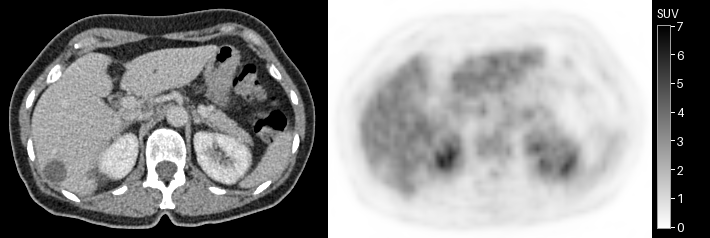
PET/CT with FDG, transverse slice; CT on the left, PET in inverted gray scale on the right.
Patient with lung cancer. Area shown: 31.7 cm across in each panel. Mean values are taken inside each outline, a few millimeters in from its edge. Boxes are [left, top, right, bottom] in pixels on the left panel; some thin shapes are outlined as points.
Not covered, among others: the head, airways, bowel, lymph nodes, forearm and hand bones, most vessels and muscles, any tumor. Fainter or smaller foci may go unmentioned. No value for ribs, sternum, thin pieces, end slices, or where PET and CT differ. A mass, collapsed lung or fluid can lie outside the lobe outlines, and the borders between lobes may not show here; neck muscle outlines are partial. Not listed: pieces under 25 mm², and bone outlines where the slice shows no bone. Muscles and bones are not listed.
Abdomen.
[{"structure": "left adrenal", "location": "[192, 112, 211, 126]"}, {"structure": "right adrenal", "location": "[123, 121, 131, 126]"}, {"structure": "left kidney", "location": "[194, 132, 251, 184]", "uptake": "mean SUV 3.4, similar to the liver"}, {"structure": "right kidney", "location": "[97, 133, 138, 178]", "uptake": "mean SUV 4.2, above the liver"}, {"structure": "liver", "location": "[31, 53, 131, 194] and [120, 45, 218, 97]", "uptake": "mean SUV 3.0"}, {"structure": "pancreas", "location": "[206, 105, 250, 141]", "uptake": "mean SUV 1.8, below the liver"}, {"structure": "spleen", "location": "[240, 133, 291, 188]", "uptake": "mean SUV 1.6, below the liver"}, {"structure": "stomach with its contents", "location": "[205, 45, 239, 106]", "uptake": "mean SUV 1.1, well below the liver"}, {"structure": "aorta", "location": "[166, 105, 187, 126]", "uptake": "mean SUV 2.2, below the liver"}, {"structure": "IVC", "location": "[125, 110, 150, 120]"}, {"structure": "portal or splenic vein", "location": "[120, 96, 136, 107] and [197, 104, 207, 117]"}]
On PET there is increased uptake at [234, 161, 243, 171], in or next to the left kidney (SUV up to 5.2 here). On PET there is increased uptake at [109, 147, 127, 168], in or next to the right kidney (SUV up to 6.1 here).